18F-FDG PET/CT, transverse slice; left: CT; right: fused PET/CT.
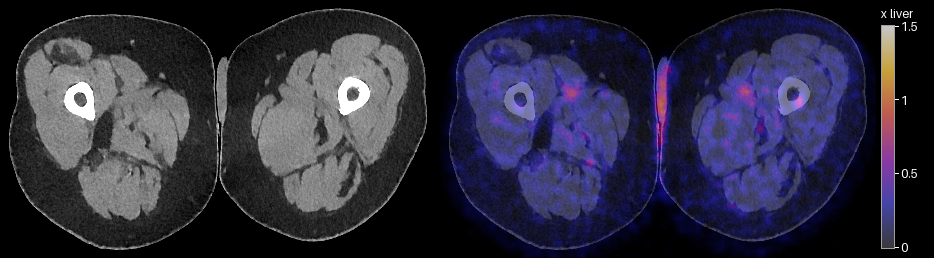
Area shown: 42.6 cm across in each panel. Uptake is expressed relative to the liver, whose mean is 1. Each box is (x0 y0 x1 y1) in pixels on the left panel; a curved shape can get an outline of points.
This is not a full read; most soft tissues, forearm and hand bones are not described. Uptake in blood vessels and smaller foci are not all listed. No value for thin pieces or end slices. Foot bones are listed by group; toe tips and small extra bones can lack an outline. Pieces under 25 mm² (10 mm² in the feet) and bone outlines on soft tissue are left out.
Thighs.
The left femur is at (338 76 370 114), mean uptake 0.2 times the liver's. Right femur, (64 81 95 118), mean uptake 0.2 times the liver's.